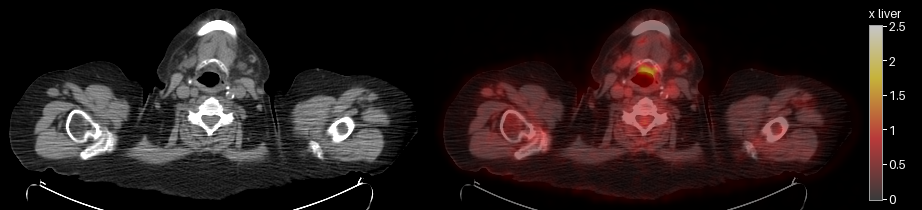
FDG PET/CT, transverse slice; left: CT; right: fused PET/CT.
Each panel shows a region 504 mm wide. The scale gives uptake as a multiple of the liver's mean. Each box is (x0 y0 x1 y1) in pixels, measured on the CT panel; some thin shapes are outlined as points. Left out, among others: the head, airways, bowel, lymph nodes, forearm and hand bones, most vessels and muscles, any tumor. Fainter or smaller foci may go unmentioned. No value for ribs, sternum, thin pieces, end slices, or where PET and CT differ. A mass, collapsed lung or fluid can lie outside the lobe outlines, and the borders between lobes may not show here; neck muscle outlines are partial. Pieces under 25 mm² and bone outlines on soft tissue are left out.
Level of the middle cervical spine.
[{"structure": "left deep back muscles (part)", "location": "(215 128 230 146)", "uptake": "mean uptake 0.5 times the liver's"}, {"structure": "right deep back muscles (part)", "location": "(181 127 200 144)", "uptake": "mean uptake 0.4 times the liver's"}, {"structure": "left humerus", "location": "(329 117 354 141)", "uptake": "mean uptake 0.5 times the liver's"}, {"structure": "right humerus", "location": "(66 110 99 141)", "uptake": "mean uptake 0.5 times the liver's"}, {"structure": "left scapula", "location": "(313 145 317 150)"}, {"structure": "right scapula", "location": "(82 130 109 157)"}, {"structure": "cervical vertebrae (parts of two levels)", "location": "(204 98 218 107) and (188 105 232 135)"}]
There is a focus of increased uptake at the level of the middle of the neck, near the midline, in front of the spine (peak uptake 1.6 times the liver's mean), at (206 67 219 74).